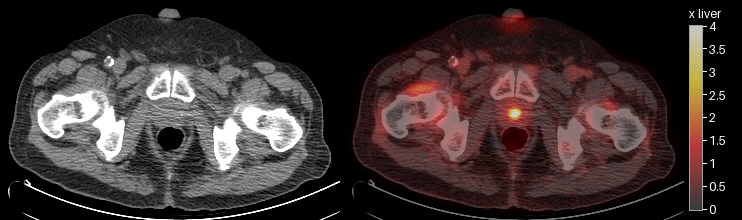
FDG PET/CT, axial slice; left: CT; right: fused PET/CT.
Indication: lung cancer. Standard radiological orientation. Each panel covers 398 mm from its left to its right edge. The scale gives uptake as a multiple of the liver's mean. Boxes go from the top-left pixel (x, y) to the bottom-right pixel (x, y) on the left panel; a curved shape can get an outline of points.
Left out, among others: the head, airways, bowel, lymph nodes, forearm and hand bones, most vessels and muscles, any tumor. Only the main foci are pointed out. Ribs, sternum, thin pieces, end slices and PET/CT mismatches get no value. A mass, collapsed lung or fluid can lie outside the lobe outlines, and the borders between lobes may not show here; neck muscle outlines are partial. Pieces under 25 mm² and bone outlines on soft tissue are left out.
The slice passes through the pelvis.
Outlined structures:
Left femoral artery: (242, 71) to (247, 76)
Right femoral artery: (104, 57) to (112, 66)
Left femoral vein: (220, 66) to (233, 80)
Right femoral vein: (113, 59) to (124, 72)
Left gluteus maximus: (185, 153) to (302, 195); mean uptake 0.3 times the liver's
Right gluteus maximus: outline (36, 137) (60, 148) (86, 153) (102, 163) (142, 178) (150, 184) (150, 190) (139, 193) (120, 189) (84, 172) (61, 166) (36, 146); mean uptake 0.3 times the liver's
Left iliopsoas: (241, 78) to (269, 103); mean uptake 0.3 times the liver's
Right iliopsoas: (77, 65) to (105, 84); mean uptake 0.4 times the liver's
Left ischium: (213, 121) to (238, 170); mean uptake 0.5 times the liver's
Left pubic bone: (171, 70) to (194, 101); mean uptake 0.6 times the liver's
Right ischium: (97, 118) to (123, 160); mean uptake 0.6 times the liver's
Right pubic bone: (146, 69) to (170, 99); mean uptake 0.7 times the liver's
Left femur: (233, 101) to (301, 151); mean uptake 0.2 times the liver's
Right femur: (38, 89) to (111, 137); mean uptake 0.4 times the liver's
There is also increased uptake at (164, 107) to (176, 119) (peak above 4 times the liver's mean, the top of the scale).